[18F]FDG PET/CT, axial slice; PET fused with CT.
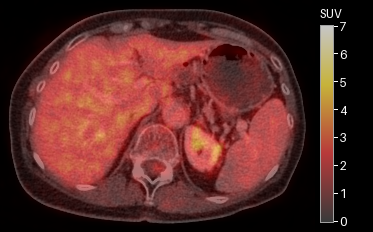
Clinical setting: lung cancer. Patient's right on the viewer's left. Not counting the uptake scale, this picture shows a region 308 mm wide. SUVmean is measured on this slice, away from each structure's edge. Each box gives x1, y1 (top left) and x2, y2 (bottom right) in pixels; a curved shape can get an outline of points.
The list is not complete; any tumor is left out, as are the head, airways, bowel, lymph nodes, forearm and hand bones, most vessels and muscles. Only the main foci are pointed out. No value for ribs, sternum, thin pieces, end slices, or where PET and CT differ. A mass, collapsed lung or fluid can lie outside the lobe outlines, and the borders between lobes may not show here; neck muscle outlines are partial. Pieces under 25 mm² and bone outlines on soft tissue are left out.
Abdominal level.
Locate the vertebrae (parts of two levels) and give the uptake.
At x1=131 y1=125 x2=177 y2=176 and outline 140,173 151,180 161,176 171,177 171,179 158,186 154,190 151,202 148,202 146,201 148,193 146,188 142,182 134,178 134,174; SUVmean about 1.7.
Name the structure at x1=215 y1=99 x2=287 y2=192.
Spleen, SUVmean about 2.0.
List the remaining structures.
Liver: x1=34 y1=33 x2=222 y2=182; SUVmean about 2.7
Left kidney: x1=184 y1=126 x2=217 y2=170; SUVmean about 3.0
Portal and splenic vein: x1=134 y1=76 x2=147 y2=89 and x1=237 y1=120 x2=247 y2=135 and x1=101 y1=96 x2=114 y2=102
Left deep back muscles: x1=155 y1=187 x2=207 y2=212; SUVmean about 1.1
Right adrenal gland: x1=128 y1=116 x2=140 y2=133
Right ribs: x1=67 y1=36 x2=83 y2=49 and x1=51 y1=62 x2=57 y2=73 and x1=37 y1=82 x2=43 y2=92 and x1=29 y1=108 x2=34 y2=124 and x1=34 y1=154 x2=43 y2=169 and x1=77 y1=185 x2=94 y2=189
Left adrenal gland: x1=195 y1=113 x2=203 y2=125
Aorta: x1=163 y1=102 x2=187 y2=127; SUVmean about 2.2
Inferior vena cava: x1=132 y1=99 x2=156 y2=115; SUVmean about 3.0
Right deep back muscles: x1=91 y1=179 x2=142 y2=202; SUVmean about 0.9
Stomach: x1=197 y1=42 x2=273 y2=119 and x1=177 y1=63 x2=183 y2=76; SUVmean about 1.1
Left ribs: x1=271 y1=57 x2=280 y2=69 and x1=281 y1=83 x2=288 y2=93 and x1=288 y1=114 x2=293 y2=127 and x1=265 y1=167 x2=277 y2=179 and x1=208 y1=197 x2=227 y2=202
Increased uptake in or close to the left kidney lies at x1=193 y1=140 x2=202 y2=147; peak SUV 4.5 in this picture.